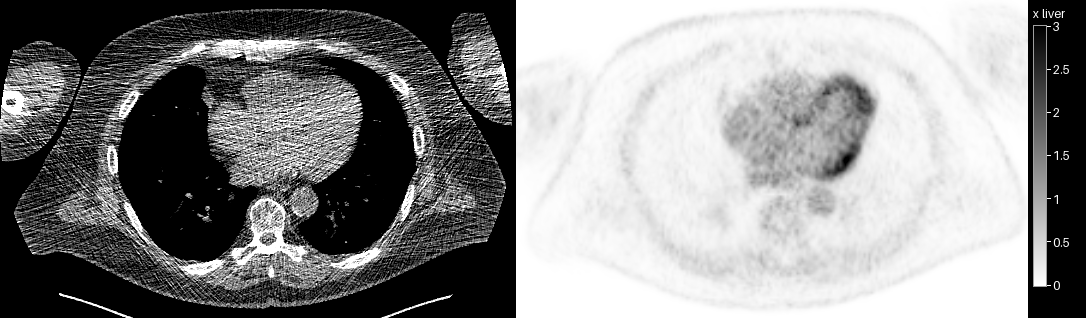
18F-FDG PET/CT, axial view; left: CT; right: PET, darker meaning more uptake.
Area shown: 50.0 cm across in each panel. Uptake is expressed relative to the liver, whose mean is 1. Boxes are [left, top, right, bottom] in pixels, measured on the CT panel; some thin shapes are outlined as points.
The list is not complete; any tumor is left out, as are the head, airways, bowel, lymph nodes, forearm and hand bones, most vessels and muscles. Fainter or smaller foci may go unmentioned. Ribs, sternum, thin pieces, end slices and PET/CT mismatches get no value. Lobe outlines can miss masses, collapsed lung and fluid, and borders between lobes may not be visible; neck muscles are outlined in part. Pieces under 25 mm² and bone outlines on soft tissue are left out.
Chest.
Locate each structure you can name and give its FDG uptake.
Structures:
Lower lobe of the left lung: [298, 137, 412, 254]; about 0.2 x liver
Lower lobe of the right lung: [118, 145, 255, 260]; about 0.2 x liver
Middle lobe of the right lung: [121, 68, 209, 159]; about 0.1 x liver
Upper lobe of the left lung: outline 327,59 354,63 377,75 397,103 409,136 396,137 360,159 348,162 358,141 361,103 354,88 318,64; about 0.1 x liver
Heart muscle: outline 326,76 341,76 352,81 361,91 364,114 358,138 348,157 330,174 312,178 303,168 319,167 332,158 348,134 353,120 353,101 348,93 338,86 323,87 295,120 272,122 312,82; about 1.4 x liver
Left atrium: [235, 142, 302, 181]; about 0.9 x liver
Right atrium: [208, 99, 259, 152]; about 0.9 x liver
Left ventricle: [271, 87, 352, 167]; about 1.2 x liver
Right ventricle: [242, 70, 316, 124]; about 0.9 x liver
Aorta: [288, 188, 317, 219]; about 0.9 x liver
Left paraspinal muscles: [276, 255, 321, 282]; about 0.5 x liver
Right paraspinal muscles: [220, 255, 265, 282]; about 0.4 x liver
Right humerus: [1, 90, 23, 114]; about 0.3 x liver
Sternum: [246, 43, 267, 57]
Vertebrae (parts of two levels): [236, 199, 301, 265] and [269, 268, 273, 275]; about 0.5 x liver
Right ribs: [120, 91, 138, 118] and [108, 146, 117, 173] and [125, 203, 143, 236] and [231, 249, 239, 257] and [187, 259, 222, 273]
Left ribs: [390, 76, 408, 93] and [413, 127, 423, 154] and [401, 185, 413, 218] and [299, 247, 304, 253] and [333, 249, 377, 268]